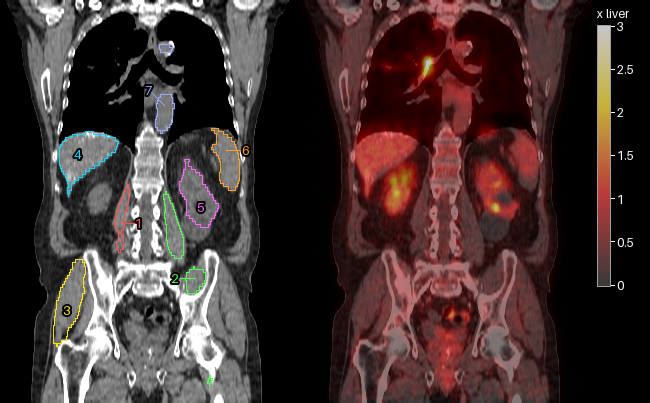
18F-FDG PET/CT, coronal view; left: CT; right: fused PET/CT.
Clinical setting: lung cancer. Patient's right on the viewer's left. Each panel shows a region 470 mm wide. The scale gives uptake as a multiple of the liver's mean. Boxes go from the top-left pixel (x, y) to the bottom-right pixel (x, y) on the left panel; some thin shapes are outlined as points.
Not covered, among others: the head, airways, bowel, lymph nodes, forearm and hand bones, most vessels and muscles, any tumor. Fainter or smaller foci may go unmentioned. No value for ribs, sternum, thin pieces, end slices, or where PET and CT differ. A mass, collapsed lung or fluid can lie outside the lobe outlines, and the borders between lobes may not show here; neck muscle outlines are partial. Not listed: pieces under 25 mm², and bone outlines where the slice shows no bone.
The plane lies in the middle of the trunk.
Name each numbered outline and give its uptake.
1: right psoas, mean uptake 0.4 times the liver's
2: left iliopsoas, mean uptake 0.3 times the liver's
3: right gluteus medius, mean uptake 0.3 times the liver's
4: liver, here 1.1 times the whole liver's mean
5: left kidney, mean uptake 0.8 times the liver's
6: spleen, mean uptake 0.8 times the liver's
7: aorta, mean uptake 0.7 times the liver's
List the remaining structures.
Right kidney: (88, 184) to (110, 215)
Left lower lobe: (168, 91) to (236, 143); mean uptake 0.2 times the liver's
Right lower lobe: (60, 69) to (142, 149); mean uptake 0.3 times the liver's
Left upper lobe: (158, 12) to (228, 99); mean uptake 0.2 times the liver's
Right upper lobe: (73, 12) to (146, 74); mean uptake 0.4 times the liver's
Portal and splenic vein: (203, 147) to (205, 152)
Pulmonary artery: (168, 66) to (181, 74)
Left gluteus medius: (219, 266) to (242, 340); mean uptake 0.3 times the liver's
Left gluteus minimus: (207, 291) to (226, 340); mean uptake 0.4 times the liver's
Right gluteus minimus: outline (87, 294) (90, 294) (93, 303) (89, 321) (83, 333) (75, 336) (74, 340) (67, 340) (69, 334) (73, 333) (80, 321) (83, 303); mean uptake 0.4 times the liver's
Left ilium and acetabulum: outline (206, 250) (214, 250) (218, 256) (218, 277) (208, 300) (205, 316) (210, 333) (207, 336) (203, 336) (202, 333) (192, 333) (188, 340) (178, 347) (178, 355) (174, 355) (182, 324) (181, 294) (188, 294) (189, 297) (192, 297) (193, 294) (198, 294) (206, 283); mean uptake 0.4 times the liver's
Left inferior pubic (ischiopubic) ramus: (157, 369) to (165, 383)
Right ilium and acetabulum: (83, 250) to (119, 358); mean uptake 0.5 times the liver's
Right inferior pubic (ischiopubic) ramus: (127, 372) to (135, 386)
Sacrum: (113, 262) to (179, 299); mean uptake 0.5 times the liver's
Left clavicle: (193, 0) to (202, 5)
Right clavicle: (89, 0) to (100, 8)
Left femur: (182, 334) to (222, 383) and (214, 394) to (222, 402); mean uptake 0.1 times the liver's
Right femur: (55, 334) to (111, 402); mean uptake 0.2 times the liver's
Left humerus: (233, 0) to (259, 8); mean uptake 0.1 times the liver's
Right humerus: (35, 0) to (64, 15); mean uptake 0.2 times the liver's
Left scapula: (248, 81) to (251, 93)
Right scapula: (41, 69) to (51, 108) and (46, 9) to (63, 24) and (75, 0) to (82, 8)
Vertebrae (parts of 10 levels): (132, 0) to (142, 2) and (133, 3) to (137, 5) and (140, 3) to (158, 21) and (145, 22) to (155, 24) and (138, 125) to (158, 140) and (135, 144) to (161, 161) and (132, 166) to (162, 183) and (133, 184) to (160, 202) and (132, 206) to (138, 218) and (154, 206) to (158, 218) and (127, 222) to (139, 236) and (153, 222) to (161, 236) and (127, 237) to (139, 255) and (152, 241) to (163, 255); mean uptake 0.7 times the liver's
Right ribs: (111, 6) to (135, 11) and (92, 19) to (101, 24) and (78, 31) to (85, 40) and (69, 50) to (74, 55) and (64, 66) to (69, 71) and (63, 81) to (68, 90) and (63, 97) to (67, 108) and (58, 122) to (61, 133) and (53, 150) to (55, 161) and (55, 184) to (58, 193)
Left ribs: outline (173, 3) (179, 3) (180, 6) (188, 6) (188, 8) (191, 9) (191, 15) (189, 11) (180, 11) (179, 8) (165, 8) (165, 6) (172, 6) and (203, 19) to (210, 24) and (215, 31) to (221, 36) and (222, 47) to (228, 55) and (225, 62) to (229, 68) and (226, 78) to (232, 86) and (228, 97) to (233, 105) and (234, 122) to (238, 133) and (241, 150) to (244, 161) and (241, 187) to (243, 196)
Increased uptake in or close to the left kidney lies at (195, 203) to (199, 211); peak uptake 2.8 times the liver's mean. On PET there is increased uptake at (95, 178) to (97, 183) and (97, 191) to (99, 196), in or next to the right kidney (highest among them: peak uptake 2.1 times the liver's mean).
There is a focus of increased uptake in the right lung field, in or next to the right upper lobe (peak above 3 times the liver's mean, the top of the scale), at (123, 56) to (135, 77).